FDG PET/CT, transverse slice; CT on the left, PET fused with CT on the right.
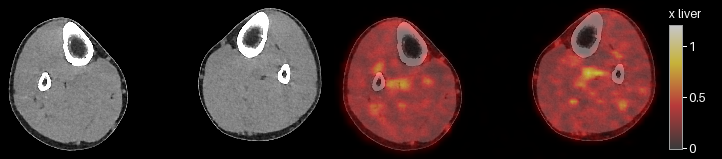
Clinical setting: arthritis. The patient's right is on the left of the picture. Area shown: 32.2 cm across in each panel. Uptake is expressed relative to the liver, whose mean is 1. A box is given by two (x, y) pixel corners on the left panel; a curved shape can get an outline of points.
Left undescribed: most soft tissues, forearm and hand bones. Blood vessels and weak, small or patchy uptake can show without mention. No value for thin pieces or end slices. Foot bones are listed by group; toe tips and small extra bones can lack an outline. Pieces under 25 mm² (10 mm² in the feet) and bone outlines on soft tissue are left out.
The slice passes through the lower legs.
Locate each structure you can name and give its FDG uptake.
| Structure | Location | Uptake |
|---|---|---|
| left fibula | (277, 64)-(290, 83) | - |
| right fibula | (38, 72)-(51, 91) | - |
| left tibia | (238, 10)-(269, 57) | about 0.1 x liver |
| right tibia | (62, 21)-(92, 66) | about 0.1 x liver |